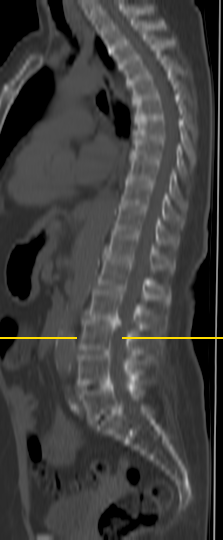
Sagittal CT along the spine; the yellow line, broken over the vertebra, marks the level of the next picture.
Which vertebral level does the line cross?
The line runs through the body of L3.
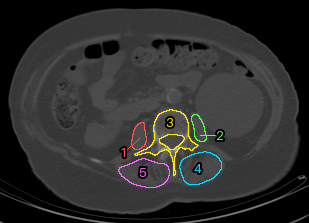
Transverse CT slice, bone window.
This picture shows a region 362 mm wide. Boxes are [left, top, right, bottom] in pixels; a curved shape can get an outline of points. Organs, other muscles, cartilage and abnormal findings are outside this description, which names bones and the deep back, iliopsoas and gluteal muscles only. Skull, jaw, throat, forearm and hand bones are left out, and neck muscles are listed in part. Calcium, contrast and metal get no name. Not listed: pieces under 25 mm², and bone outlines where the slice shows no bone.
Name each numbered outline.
1: right psoas
2: left psoas
3: L3 vertebra
4: left deep back muscles
5: right deep back muscles
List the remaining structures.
Part of L2: [161, 152, 167, 158]
Right 12th rib: [90, 158, 103, 165]